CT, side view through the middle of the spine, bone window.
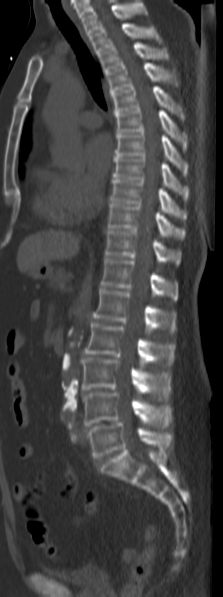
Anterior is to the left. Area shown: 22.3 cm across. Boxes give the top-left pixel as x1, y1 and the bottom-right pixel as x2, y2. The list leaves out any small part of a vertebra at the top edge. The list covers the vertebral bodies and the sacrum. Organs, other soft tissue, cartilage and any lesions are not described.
Vertebral bodies, top to bottom:
C7: x1=75 y1=0 x2=90 y2=13 (cut by the top edge)
T1: x1=83 y1=15 x2=101 y2=32
T2: x1=92 y1=33 x2=110 y2=50
T3: x1=100 y1=51 x2=118 y2=69
T4: x1=108 y1=69 x2=129 y2=89
T5: x1=113 y1=90 x2=136 y2=110
T6: x1=117 y1=111 x2=141 y2=131
T7: x1=117 y1=135 x2=144 y2=155
T8: x1=116 y1=159 x2=144 y2=179
T9: x1=113 y1=183 x2=141 y2=203
T10: x1=109 y1=207 x2=138 y2=227
T11: x1=106 y1=233 x2=136 y2=254
T12: x1=103 y1=261 x2=132 y2=287
L1: x1=95 y1=291 x2=129 y2=320
L2: x1=86 y1=324 x2=121 y2=353
L3: x1=83 y1=360 x2=116 y2=386
L4: x1=85 y1=393 x2=116 y2=422
L5: x1=89 y1=425 x2=123 y2=455
Sacrum and coccyx: x1=100 y1=447 x2=189 y2=569